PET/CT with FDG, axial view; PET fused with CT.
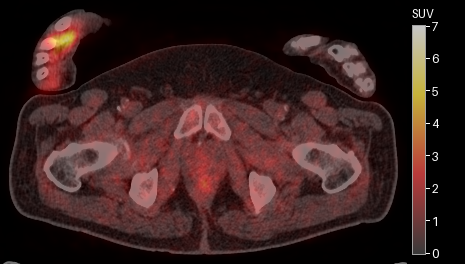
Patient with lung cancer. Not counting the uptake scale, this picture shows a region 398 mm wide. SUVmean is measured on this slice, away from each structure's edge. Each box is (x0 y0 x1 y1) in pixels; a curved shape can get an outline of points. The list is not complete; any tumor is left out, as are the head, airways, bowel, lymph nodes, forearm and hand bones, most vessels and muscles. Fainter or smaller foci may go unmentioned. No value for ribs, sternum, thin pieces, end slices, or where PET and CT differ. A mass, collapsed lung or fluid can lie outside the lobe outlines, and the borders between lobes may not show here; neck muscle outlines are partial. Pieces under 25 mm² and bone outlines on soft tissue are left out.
The slice passes through the pelvis.
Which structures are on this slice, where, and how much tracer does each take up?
Left femoral vein at (267 103 278 113). Right femoral vein at (127 103 138 113). Left gluteus maximus, (221 194 360 238), mean SUV 0.7. The right gluteus maximus is at (44 189 189 236), mean SUV 0.7. The left iliopsoas muscle is at (293 114 323 138), mean SUV 0.8. The right iliopsoas muscle is at (85 113 115 135), mean SUV 0.8. Left ischium, (248 171 275 213), mean SUV 1.2. The left pubis is at (204 103 230 141), mean SUV 1.3. Right ischium, (130 168 156 207), mean SUV 1.1. The right pubis is at (174 103 201 138), mean SUV 1.4. The left femur is at (293 142 361 193), mean SUV 0.6. Right femur, (44 141 118 191), mean SUV 0.5.
A focus of increased uptake lies in or next to an elbow, forearm or hand, at (53 32 73 46); SUV up to 5.7 here.